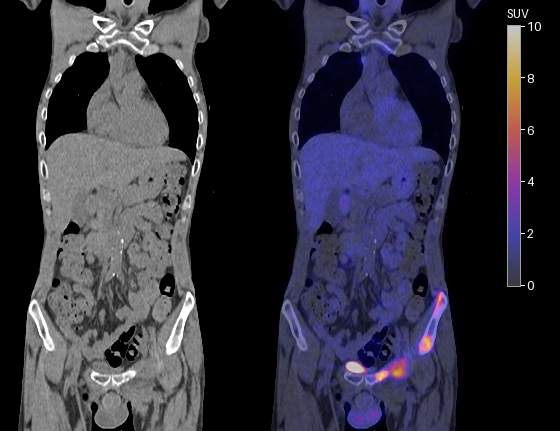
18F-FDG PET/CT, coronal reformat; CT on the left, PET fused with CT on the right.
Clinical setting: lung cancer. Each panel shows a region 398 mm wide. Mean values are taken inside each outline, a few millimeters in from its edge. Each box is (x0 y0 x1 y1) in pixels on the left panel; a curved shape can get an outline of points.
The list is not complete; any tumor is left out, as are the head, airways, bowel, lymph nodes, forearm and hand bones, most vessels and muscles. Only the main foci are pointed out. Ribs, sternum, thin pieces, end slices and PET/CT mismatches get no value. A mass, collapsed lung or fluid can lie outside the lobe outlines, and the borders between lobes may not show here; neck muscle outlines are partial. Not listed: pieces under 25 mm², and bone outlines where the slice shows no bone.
The plane lies in the front part of the trunk.
[{"structure": "bladder", "location": "(92 362 120 374)", "uptake": "peak above the display maximum of SUV 10"}, {"structure": "gallbladder", "location": "(72 189 87 224)", "uptake": "mean SUV 0.9"}, {"structure": "liver", "location": "(48 133 181 231)", "uptake": "mean SUV 1.7"}, {"structure": "lower lobe of the left lung", "location": "(170 131 196 162)", "uptake": "mean SUV 0.3"}, {"structure": "lower lobe of the right lung", "location": "outline 72,129 81,130 78,130 77,132 64,132 51,141 46,147 46,137 48,135 58,133 59,131 71,131"}, {"structure": "middle lobe of the right lung", "location": "(46 84 94 136)", "uptake": "mean SUV 0.4"}, {"structure": "upper lobe of the left lung", "location": "(135 54 197 140)", "uptake": "mean SUV 0.4"}, {"structure": "upper lobe of the right lung", "location": "(59 52 108 89)", "uptake": "mean SUV 0.5"}, {"structure": "pancreas", "location": "(95 186 142 222)", "uptake": "mean SUV 1.1"}, {"structure": "stomach with its contents", "location": "(139 165 165 198)", "uptake": "mean SUV 1.8"}, {"structure": "heart muscle", "location": "outline 134,99 149,101 163,112 169,127 169,134 163,143 159,145 144,145 134,140 126,132 123,125 123,112 125,109 129,109 131,125 136,134 144,141 160,141 164,134 164,127 159,114 153,108 148,108 147,106 132,110 131,103", "uptake": "mean SUV 1.5"}, {"structure": "right atrium", "location": "(86 82 114 130)", "uptake": "mean SUV 1.0"}, {"structure": "left ventricle", "location": "(126 103 163 141)", "uptake": "mean SUV 1.5"}, {"structure": "right ventricle", "location": "(103 107 138 143)", "uptake": "mean SUV 1.0"}, {"structure": "aorta", "location": "(109 52 123 102) and (110 230 122 269)", "uptake": "mean SUV 1.1"}, {"structure": "left common iliac artery", "location": "(117 268 122 280)"}, {"structure": "left iliac artery", "location": "(144 335 148 342)"}, {"structure": "right common iliac artery", "location": "(106 268 115 280)"}, {"structure": "right femoral artery", "location": "(64 375 69 385)"}, {"structure": "right external iliac or femoral artery", "location": "(71 343 75 353)"}, {"structure": "left external iliac or femoral vein", "location": "(140 341 147 357)"}, {"structure": "right external iliac or femoral vein", "location": "(70 349 80 381)", "uptake": "mean SUV 0.8"}, {"structure": "pulmonary trunk", "location": "(125 71 141 98)", "uptake": "mean SUV 1.0"}, {"structure": "left gluteus medius", "location": "(189 324 199 355)", "uptake": "mean SUV 0.6"}, {"structure": "left gluteus minimus", "location": "(182 315 193 361)", "uptake": "mean SUV 0.8"}, {"structure": "right gluteus minimus", "location": "(31 326 36 344)"}, {"structure": "left iliopsoas muscle", "location": "outline 178,305 177,318 161,347 167,368 170,371 178,371 179,375 174,387 167,391 163,387 156,370 157,358 149,348 149,334 151,330 158,332", "uptake": "mean SUV 0.8"}, {"structure": "right iliopsoas muscle", "location": "(45 317 68 381)", "uptake": "mean SUV 0.7"}, {"structure": "left iliac bone", "location": "outline 188,290 191,292 194,304 189,309 184,320 177,349 172,353 166,353 166,343 181,312", "uptake": "mean SUV 2.3 outside the foci"}, {"structure": "left pubis", "location": "(112 369 135 385)"}, {"structure": "right iliac bone", "location": "outline 32,298 35,298 38,304 47,333 54,345 53,349 45,348 36,322 29,312 29,304", "uptake": "mean SUV 1.0"}, {"structure": "right pubis", "location": "(90 371 109 385)", "uptake": "mean SUV 1.3"}, {"structure": "left clavicle", "location": "(135 19 152 35)", "uptake": "mean SUV 0.7"}, {"structure": "right clavicle", "location": "(93 17 114 33)", "uptake": "mean SUV 0.8"}, {"structure": "sternum", "location": "(103 30 144 51)"}, {"structure": "right ribs", "location": "(87 43 94 50) and (69 56 75 65) and (55 75 61 81) and (46 90 51 98) and (41 109 47 119) and (40 133 45 147) and (41 161 47 177) and (43 191 45 196)"}, {"structure": "left ribs", "location": "(175 62 181 68) and (187 77 192 87) and (193 94 197 102) and (198 112 202 123) and (196 135 202 149) and (191 161 199 175)"}]
There is a focus of increased uptake in the left iliac bone (SUV up to 8.4 here), at (166 335 178 351). A focus of increased uptake lies at the edge of the left iliac bone, at (182 292 189 308); SUV up to 6.5 here.
There is also increased uptake at (121 360 152 381) (SUV up to 9.4 here).